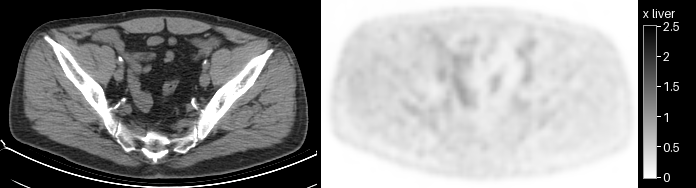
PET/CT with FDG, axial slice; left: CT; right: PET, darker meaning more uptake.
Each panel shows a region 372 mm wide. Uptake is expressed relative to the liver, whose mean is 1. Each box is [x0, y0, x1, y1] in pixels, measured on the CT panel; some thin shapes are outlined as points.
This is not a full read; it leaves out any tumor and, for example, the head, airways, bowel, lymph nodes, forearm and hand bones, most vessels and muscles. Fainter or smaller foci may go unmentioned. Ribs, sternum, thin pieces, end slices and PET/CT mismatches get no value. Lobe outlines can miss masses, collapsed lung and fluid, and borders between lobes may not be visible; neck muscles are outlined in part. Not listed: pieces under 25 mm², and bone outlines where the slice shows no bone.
The slice passes through the pelvis.
| Structure | Location | Uptake |
|---|---|---|
| left iliac artery | [202, 61, 208, 69] | - |
| right iliac artery | [117, 57, 121, 63] | - |
| left iliac vein | [199, 72, 209, 86] | - |
| right iliac vein | [114, 68, 122, 80] | - |
| left deep back muscles | [168, 156, 178, 163] | - |
| right deep back muscles | [132, 153, 146, 160] | - |
| left gluteus maximus | outline 282,122 286,123 285,132 271,143 196,162 189,159 189,155 196,149 229,134 | mean uptake 0.2 times the liver's |
| right gluteus maximus | outline 29,102 60,114 113,141 123,159 114,161 43,133 28,115 | mean uptake 0.3 times the liver's |
| left gluteus medius | [225, 64, 292, 128] | mean uptake 0.3 times the liver's |
| right gluteus medius | outline 33,50 40,53 58,89 73,106 88,113 91,116 89,120 82,119 67,109 45,109 30,101 26,90 26,68 27,57 | mean uptake 0.4 times the liver's |
| left gluteus minimus | outline 274,57 280,58 282,65 256,96 236,105 236,100 255,82 266,63 | mean uptake 0.3 times the liver's |
| right gluteus minimus | outline 42,44 51,50 62,70 83,96 84,102 71,97 60,85 43,54 | mean uptake 0.4 times the liver's |
| left iliopsoas | [209, 41, 264, 84] | mean uptake 0.3 times the liver's |
| right iliopsoas | [57, 35, 113, 82] | mean uptake 0.4 times the liver's |
| left ilium | outline 268,51 271,52 253,83 229,106 207,134 199,138 198,123 202,112 217,91 252,60 | mean uptake 0.3 times the liver's |
| right ilium | outline 45,37 65,49 101,88 115,123 113,131 108,130 97,111 67,76 | mean uptake 0.4 times the liver's |
| sacrum | outline 119,124 135,136 145,137 148,133 154,133 168,140 184,138 195,128 196,141 185,152 176,151 174,149 177,143 171,141 166,145 167,152 154,161 144,153 142,149 145,143 137,137 132,140 134,149 126,151 123,148 116,137 | mean uptake 0.4 times the liver's |